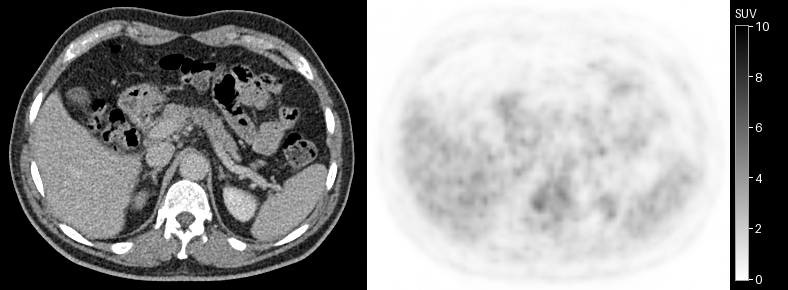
PET/CT with FDG, axial view; left: CT; right: PET, darker meaning more uptake.
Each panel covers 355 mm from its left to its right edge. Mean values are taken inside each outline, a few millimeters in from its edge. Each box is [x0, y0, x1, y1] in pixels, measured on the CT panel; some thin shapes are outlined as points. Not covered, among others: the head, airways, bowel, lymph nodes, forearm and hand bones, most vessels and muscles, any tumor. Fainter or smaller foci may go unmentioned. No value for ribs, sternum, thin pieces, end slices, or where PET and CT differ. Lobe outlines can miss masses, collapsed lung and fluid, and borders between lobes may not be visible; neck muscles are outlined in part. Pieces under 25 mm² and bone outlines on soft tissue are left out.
Abdomen.
| Structure | Location | Uptake |
|---|---|---|
| left adrenal | [218, 166, 228, 179] | - |
| right adrenal | [143, 168, 160, 184] | - |
| gallbladder | [67, 88, 88, 104] | - |
| left kidney | [223, 186, 257, 221] | mean SUV 2.6, similar to the liver |
| right kidney | [133, 191, 148, 208] | - |
| liver | [33, 92, 140, 238] | mean SUV 2.5 |
| pancreas | outline 169,103 214,112 236,143 240,159 224,151 212,133 189,117 180,127 174,117 158,121 164,106 | mean SUV 1.9, below the liver |
| spleen | [252, 165, 325, 239] | mean SUV 2.3, similar to the liver |
| stomach with its contents | [118, 83, 163, 113] | mean SUV 2.1, below the liver |
| aorta | [180, 154, 208, 179] | mean SUV 2.2, similar to the liver |
| IVC | [146, 143, 172, 165] | mean SUV 1.9, below the liver |
| portal or splenic vein | outline 207,132 216,138 233,163 256,172 269,185 263,187 251,177 229,170 213,148 and [149, 118, 177, 137] | mean SUV 1.8, below the liver |
| left paraspinal muscles | [189, 237, 243, 264] | mean SUV 1.2 |
| right paraspinal muscles | [129, 234, 177, 262] | mean SUV 1.1 |
| vertebrae (parts of two levels) | [163, 180, 208, 238] and [170, 229, 200, 258] and [201, 234, 206, 241] | mean SUV 3.6 outside the focus |
| right ribs | [30, 92, 42, 119] and [32, 162, 42, 193] and [157, 210, 164, 225] and [60, 225, 89, 244] and [112, 243, 131, 253] | - |
| left ribs | [298, 58, 311, 77] and [326, 108, 333, 130] and [327, 163, 336, 187] and [277, 225, 308, 244] and [230, 239, 245, 250] | - |
There is a focus of increased uptake in the spine (SUV up to 4.6 here), at [190, 189, 199, 200].